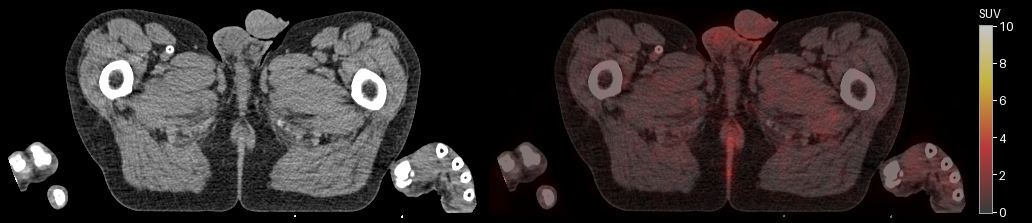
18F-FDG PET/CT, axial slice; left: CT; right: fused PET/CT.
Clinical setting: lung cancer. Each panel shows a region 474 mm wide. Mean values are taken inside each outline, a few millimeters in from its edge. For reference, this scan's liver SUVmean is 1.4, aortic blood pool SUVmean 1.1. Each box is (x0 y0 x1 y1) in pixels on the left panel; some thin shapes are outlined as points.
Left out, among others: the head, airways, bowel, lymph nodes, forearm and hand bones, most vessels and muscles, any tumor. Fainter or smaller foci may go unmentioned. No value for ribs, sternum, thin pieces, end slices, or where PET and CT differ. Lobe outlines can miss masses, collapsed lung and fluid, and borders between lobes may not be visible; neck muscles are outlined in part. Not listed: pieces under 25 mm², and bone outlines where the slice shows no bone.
Upper thighs.
| Structure | Location | Uptake |
|---|---|---|
| left gluteus maximus | (274 125 381 192) | SUVmean 0.5 |
| right gluteus maximus | (113 116 207 189) | SUVmean 0.6 |
| left femur | (352 68 386 109) | SUVmean 0.5 |
| right femur | (99 59 132 98) | SUVmean 0.6 |